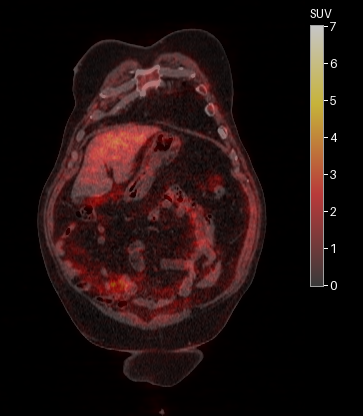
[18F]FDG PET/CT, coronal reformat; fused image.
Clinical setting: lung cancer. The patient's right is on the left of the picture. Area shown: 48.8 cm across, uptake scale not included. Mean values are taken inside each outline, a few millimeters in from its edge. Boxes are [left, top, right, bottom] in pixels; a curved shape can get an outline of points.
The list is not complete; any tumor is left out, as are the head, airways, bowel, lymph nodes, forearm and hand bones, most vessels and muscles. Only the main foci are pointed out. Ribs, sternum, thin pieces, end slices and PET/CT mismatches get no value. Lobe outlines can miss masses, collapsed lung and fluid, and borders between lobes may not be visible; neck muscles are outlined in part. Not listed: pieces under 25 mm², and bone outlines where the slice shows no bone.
The plane lies in the front part of the trunk.
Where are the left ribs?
At [196, 86, 205, 93] and [204, 103, 214, 115] and [218, 126, 226, 138].
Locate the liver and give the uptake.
At [70, 126, 160, 200]; SUVmean 1.9.
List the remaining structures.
Stomach: [123, 131, 180, 201]; SUVmean 1.0
Sternum: [135, 66, 160, 95]
Gallbladder: [73, 197, 83, 203]